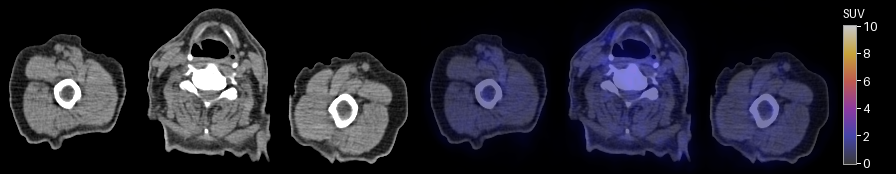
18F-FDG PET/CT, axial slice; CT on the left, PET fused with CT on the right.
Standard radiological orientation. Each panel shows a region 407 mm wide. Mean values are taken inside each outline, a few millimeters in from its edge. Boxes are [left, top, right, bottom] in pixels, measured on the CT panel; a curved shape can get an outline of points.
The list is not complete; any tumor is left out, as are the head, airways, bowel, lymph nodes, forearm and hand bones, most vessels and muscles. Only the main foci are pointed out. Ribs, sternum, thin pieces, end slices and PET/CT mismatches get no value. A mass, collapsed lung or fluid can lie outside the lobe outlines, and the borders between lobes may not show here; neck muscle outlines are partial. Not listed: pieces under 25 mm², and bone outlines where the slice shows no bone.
Level of the middle cervical spine.
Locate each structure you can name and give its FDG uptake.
The left paraspinal muscles (part) are at [213, 110, 229, 127]. Right paraspinal muscles (part): [182, 111, 192, 119]. Left humerus, [329, 93, 357, 128], mean SUV 1.2. Right humerus [54, 79, 80, 109]: mean SUV 1.1. The cervical vertebrae (parts of two levels) are at [184, 65, 236, 89] and [180, 77, 199, 92] and [220, 88, 236, 96], mean SUV 2.0.